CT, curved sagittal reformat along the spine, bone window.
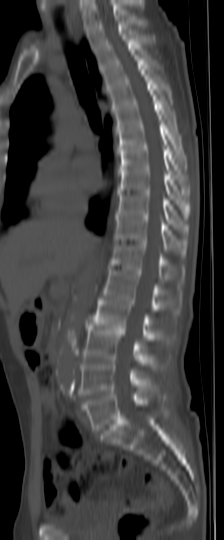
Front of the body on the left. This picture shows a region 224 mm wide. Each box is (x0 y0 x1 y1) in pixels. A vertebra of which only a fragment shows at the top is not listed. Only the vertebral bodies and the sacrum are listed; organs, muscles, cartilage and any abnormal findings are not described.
The vertebral bodies shown are:
C7: (80 0 94 9) (cut by the top edge)
T1: (82 10 100 29)
T2: (88 30 106 46)
T3: (96 50 116 65)
T4: (104 65 127 86)
T5: (111 85 135 106)
T6: (116 110 140 126)
T7: (118 125 144 144)
T8: (121 145 148 169)
T9: (121 175 148 189)
T10: (118 195 148 214)
T11: (116 219 147 239)
T12: (113 245 143 269)
L1: (106 270 137 299)
L2: (96 303 129 331)
L3: (86 330 117 359)
L4: (81 365 114 394)
L5: (86 395 117 426)
Sacrum and coccyx: (101 415 197 524)